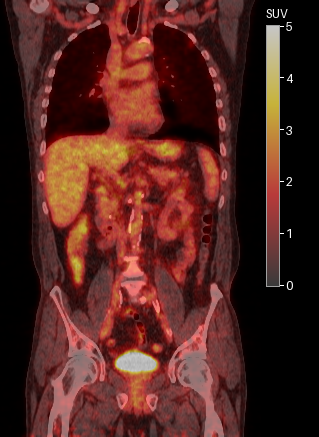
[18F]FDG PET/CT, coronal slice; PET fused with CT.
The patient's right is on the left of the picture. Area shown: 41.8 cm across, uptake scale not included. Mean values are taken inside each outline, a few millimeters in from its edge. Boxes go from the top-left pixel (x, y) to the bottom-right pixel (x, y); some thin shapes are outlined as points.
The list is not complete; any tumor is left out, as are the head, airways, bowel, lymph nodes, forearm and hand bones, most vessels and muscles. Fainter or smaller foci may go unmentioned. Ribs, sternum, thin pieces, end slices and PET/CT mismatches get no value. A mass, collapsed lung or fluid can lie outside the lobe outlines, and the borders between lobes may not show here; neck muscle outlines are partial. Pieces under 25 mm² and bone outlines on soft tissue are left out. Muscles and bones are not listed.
The plane lies in the middle of the trunk.
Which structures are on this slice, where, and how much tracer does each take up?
[{"structure": "urinary bladder", "location": "(115, 353) to (159, 372)", "uptake": "peak over SUV 5, where the scale ends"}, {"structure": "liver", "location": "(43, 135) to (134, 228)", "uptake": "SUVmean about 2.7"}, {"structure": "left lower lobe", "location": "(149, 116) to (218, 151)", "uptake": "SUVmean about 0.2"}, {"structure": "right lower lobe", "location": "(46, 109) to (108, 145)", "uptake": "SUVmean about 0.5"}, {"structure": "right middle lobe", "location": "(46, 81) to (104, 123)", "uptake": "SUVmean about 0.6"}, {"structure": "left upper lobe", "location": "(154, 24) to (216, 119)", "uptake": "SUVmean about 0.6"}, {"structure": "right upper lobe", "location": "(53, 24) to (110, 83)", "uptake": "SUVmean about 0.6"}, {"structure": "pancreas", "location": "(151, 167) to (182, 185) and (103, 199) to (117, 215)", "uptake": "SUVmean about 2.1"}, {"structure": "spleen", "location": "(196, 146) to (218, 200)", "uptake": "SUVmean about 2.0"}, {"structure": "stomach", "location": "(144, 141) to (180, 160)", "uptake": "SUVmean about 2.6"}, {"structure": "myocardium", "location": "(142, 109) to (163, 130)", "uptake": "SUVmean about 1.6"}, {"structure": "left atrium", "location": "(114, 88) to (152, 125)", "uptake": "SUVmean about 2.1"}, {"structure": "right atrium", "location": "(109, 114) to (124, 128)", "uptake": "SUVmean about 1.5"}, {"structure": "left ventricle", "location": "(144, 114) to (151, 125)"}, {"structure": "aorta", "location": "(128, 189) to (141, 247) and (125, 43) to (153, 59)", "uptake": "SUVmean about 2.2"}, {"structure": "left iliac artery", "location": "(150, 283) to (155, 297) and (166, 326) to (171, 333) and (161, 315) to (165, 322)"}, {"structure": "right iliac artery", "location": "outline (111, 304) (115, 304) (111, 316) (108, 319) (108, 322) (106, 323) (103, 331) (101, 331) (100, 333) (106, 313) (111, 307)"}, {"structure": "left iliac vein", "location": "(142, 289) to (153, 303) and (165, 328) to (171, 342)"}, {"structure": "right iliac vein", "location": "(111, 279) to (119, 303) and (99, 317) to (111, 338)", "uptake": "SUVmean about 2.2"}, {"structure": "inferior vena cava", "location": "(106, 124) to (126, 142) and (116, 227) to (126, 256)", "uptake": "SUVmean about 1.8"}, {"structure": "portal and splenic vein", "location": "outline (87, 159) (100, 159) (104, 161) (118, 174) (118, 179) (113, 179) (107, 173) (102, 172) (97, 166) (90, 164) and (147, 169) to (152, 172)"}, {"structure": "pulmonary artery", "location": "(117, 62) to (151, 80)", "uptake": "SUVmean about 2.3"}]